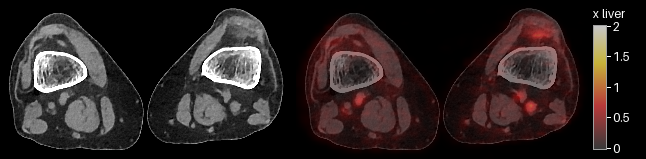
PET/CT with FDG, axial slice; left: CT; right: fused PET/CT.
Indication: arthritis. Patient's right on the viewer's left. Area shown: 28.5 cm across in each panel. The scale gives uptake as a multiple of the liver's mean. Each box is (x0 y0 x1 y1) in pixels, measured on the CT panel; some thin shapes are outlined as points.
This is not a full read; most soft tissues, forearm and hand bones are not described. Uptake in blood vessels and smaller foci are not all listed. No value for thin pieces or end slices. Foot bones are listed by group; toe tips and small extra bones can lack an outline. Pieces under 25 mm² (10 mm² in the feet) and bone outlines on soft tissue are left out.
The slice passes through the thighs.
[{"structure": "left femur", "location": "(203 46 261 88)", "uptake": "mean uptake 0.1 times the liver's"}, {"structure": "right femur", "location": "(32 50 86 92)", "uptake": "mean uptake 0.1 times the liver's"}]